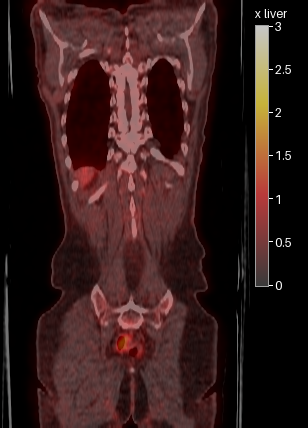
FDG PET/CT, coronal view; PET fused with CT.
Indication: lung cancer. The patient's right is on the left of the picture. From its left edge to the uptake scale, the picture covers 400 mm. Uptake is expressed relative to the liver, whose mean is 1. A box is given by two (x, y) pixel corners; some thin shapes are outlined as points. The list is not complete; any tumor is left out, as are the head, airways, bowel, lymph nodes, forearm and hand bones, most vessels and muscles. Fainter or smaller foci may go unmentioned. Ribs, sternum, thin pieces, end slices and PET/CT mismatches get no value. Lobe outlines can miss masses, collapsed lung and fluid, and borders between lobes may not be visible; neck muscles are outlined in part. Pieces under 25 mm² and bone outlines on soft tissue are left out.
The plane lies in the back part of the trunk.
The liver is at (78, 169)-(93, 183). The left lower lobe is at (147, 59)-(182, 155), mean uptake 0.3 times the liver's. Right lower lobe, (67, 62)-(109, 168), mean uptake 0.3 times the liver's. Right upper lobe at (80, 62)-(94, 71). The left deep back muscles are at (135, 175)-(179, 305) and (130, 31)-(146, 65) and (147, 166)-(157, 174), mean uptake 0.4 times the liver's. Right deep back muscles, (87, 175)-(129, 305) and (105, 31)-(124, 61) and (110, 172)-(112, 177), mean uptake 0.4 times the liver's. The left gluteus maximus is at (142, 303)-(187, 427), mean uptake 0.3 times the liver's. Right gluteus maximus, (55, 297)-(121, 427), mean uptake 0.3 times the liver's. Left ilium, (159, 291)-(172, 315), mean uptake 0.6 times the liver's. Right ilium, (92, 284)-(105, 315), mean uptake 0.6 times the liver's. Sacrum, (100, 297)-(160, 327), mean uptake 0.6 times the liver's. Left scapula: outline (204, 3) (200, 18) (197, 19) (187, 37) (192, 66) (189, 90) (190, 62) (188, 50) (183, 37) (177, 36) (177, 34) (183, 34) (194, 24) (197, 12) and (158, 34)-(175, 43). Right scapula at outline (40, 9) (41, 12) (44, 12) (49, 27) (55, 36) (59, 37) (60, 41) (68, 41) (73, 47) (81, 47) (86, 41) (83, 49) (72, 49) (71, 46) (65, 46) (62, 50) (60, 71) (63, 83) (60, 83) (59, 80) (60, 50) (51, 31) (45, 27) (40, 15). Vertebrae (parts of 12 levels) at (125, 28)-(127, 33) and (126, 37)-(128, 49) and (122, 53)-(132, 65) and (109, 62)-(146, 80) and (114, 78)-(124, 93) and (128, 78)-(141, 96) and (117, 94)-(123, 108) and (131, 94)-(140, 115) and (117, 112)-(127, 133) and (130, 112)-(142, 133) and (115, 131)-(146, 152) and (114, 153)-(121, 161) and (141, 153)-(148, 158) and (120, 156)-(135, 171) and (140, 169)-(146, 177) and (117, 172)-(120, 177) and (128, 175)-(134, 190) and (130, 197)-(134, 215) and (131, 219)-(135, 236). Right ribs at (79, 50)-(95, 58) and (100, 62)-(108, 71) and (67, 69)-(75, 83) and (109, 78)-(113, 86) and (65, 94)-(69, 102) and (111, 97)-(115, 105) and (110, 112)-(116, 121) and (62, 116)-(65, 124) and (109, 128)-(115, 136) and (62, 134)-(66, 146) and (107, 147)-(113, 158) and (65, 156)-(69, 168) and (72, 181)-(76, 190) and outline (103, 184) (105, 184) (105, 186) (103, 187) (102, 193) (100, 193) (97, 199) (94, 199) (93, 202) (89, 202) (89, 197) (92, 197) (95, 191) (98, 190) (98, 187) (102, 187). Left ribs at (167, 56)-(179, 68) and (147, 59)-(155, 68) and (141, 78)-(147, 83) and (178, 78)-(184, 93) and (140, 97)-(146, 102) and (182, 100)-(187, 111) and (141, 112)-(148, 121) and (184, 122)-(189, 133) and (144, 128)-(151, 136) and (182, 144)-(187, 155) and (150, 147)-(162, 158) and (174, 162)-(183, 174) and (166, 184)-(171, 186).